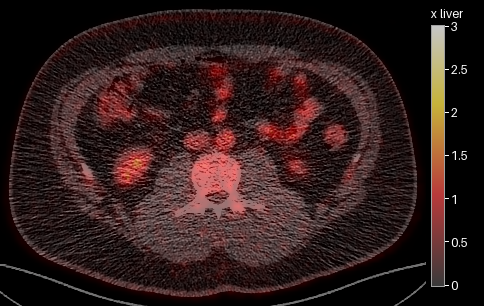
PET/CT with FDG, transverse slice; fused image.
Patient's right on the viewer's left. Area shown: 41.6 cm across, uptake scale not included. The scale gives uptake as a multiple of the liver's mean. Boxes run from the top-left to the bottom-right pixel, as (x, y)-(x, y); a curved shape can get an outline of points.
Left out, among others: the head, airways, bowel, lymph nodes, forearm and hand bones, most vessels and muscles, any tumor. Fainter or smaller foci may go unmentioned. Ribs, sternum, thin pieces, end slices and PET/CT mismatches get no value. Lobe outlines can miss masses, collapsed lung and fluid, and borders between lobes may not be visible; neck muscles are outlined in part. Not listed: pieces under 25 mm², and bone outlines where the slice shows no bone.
Abdomen.
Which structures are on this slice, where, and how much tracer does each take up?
On this slice:
- Left kidney: (288, 158)-(309, 175)
- Right kidney: (110, 146)-(153, 184)
- Aorta: (216, 129)-(235, 148); mean uptake 1.0 times the liver's
- Inferior vena cava: (184, 129)-(209, 149); mean uptake 0.7 times the liver's
- Left deep back muscles: (223, 205)-(302, 263); mean uptake 0.2 times the liver's
- Right deep back muscles: (138, 217)-(214, 259); mean uptake 0.2 times the liver's
- Left psoas: (240, 150)-(277, 195); mean uptake 0.2 times the liver's
- Right psoas: (153, 156)-(191, 201); mean uptake 0.2 times the liver's
- Vertebra: (176, 153)-(263, 216); mean uptake 0.8 times the liver's
- Right rib: (83, 163)-(92, 178)